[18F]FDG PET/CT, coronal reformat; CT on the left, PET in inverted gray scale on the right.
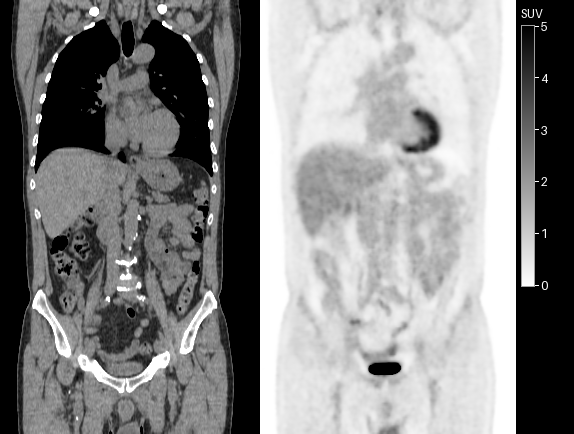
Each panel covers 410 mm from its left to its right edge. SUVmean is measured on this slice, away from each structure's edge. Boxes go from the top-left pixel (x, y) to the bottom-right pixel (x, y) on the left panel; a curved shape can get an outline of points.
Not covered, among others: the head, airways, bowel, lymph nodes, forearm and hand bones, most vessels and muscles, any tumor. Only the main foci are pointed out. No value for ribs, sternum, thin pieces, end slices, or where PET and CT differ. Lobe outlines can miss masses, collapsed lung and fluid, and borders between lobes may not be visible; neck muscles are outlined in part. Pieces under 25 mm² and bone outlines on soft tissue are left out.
The plane lies in the middle of the trunk.
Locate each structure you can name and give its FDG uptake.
On this slice:
Urinary bladder: (106, 362) to (142, 375); peak over SUV 5, where the scale ends
Liver: (35, 147) to (107, 237) and (113, 161) to (125, 184); SUVmean about 1.9
Left lower lobe: outline (178, 147) (189, 147) (209, 159) (211, 161) (212, 174) (193, 158) (171, 155)
Right lower lobe: outline (73, 128) (92, 129) (93, 131) (103, 129) (103, 146) (107, 153) (97, 149) (86, 148) (85, 146) (76, 146) (75, 144) (58, 146) (57, 148) (52, 148) (43, 156) (35, 170) (37, 145) (45, 142) (49, 139) (49, 136) (63, 129) and (119, 154) to (123, 160); SUVmean about 0.5
Right middle lobe: (37, 94) to (104, 144); SUVmean about 0.4
Left upper lobe: (142, 21) to (210, 160); SUVmean about 0.4
Right upper lobe: (43, 21) to (118, 104); SUVmean about 0.4
Pancreas: (152, 192) to (168, 202); SUVmean about 1.5
Spleen: (201, 182) to (204, 184)
Stomach: (136, 159) to (180, 191); SUVmean about 1.2
Left thyroid lobe: (132, 3) to (137, 18)
Right thyroid lobe: (117, 3) to (122, 15)
Myocardium: outline (158, 108) (167, 108) (175, 115) (179, 124) (180, 135) (176, 146) (170, 151) (160, 155) (152, 155) (141, 148) (141, 143) (145, 143) (149, 147) (161, 147) (171, 139) (172, 135) (171, 122) (165, 114) (155, 113); SUVmean about 3.7
Left atrium: (128, 110) to (151, 141); SUVmean about 1.4
Right atrium: (105, 112) to (125, 142); SUVmean about 1.5
Left ventricle: (143, 114) to (171, 146); SUVmean about 2.3
Aorta: (124, 198) to (139, 246) and (132, 45) to (153, 62) and (126, 101) to (133, 107); SUVmean about 1.5
Left iliac artery: (136, 294) to (151, 305)
Left external iliac artery: (158, 332) to (163, 342)
Right iliac artery: (101, 296) to (109, 307)
Right external iliac artery: (84, 338) to (87, 344) and (87, 329) to (92, 331)
Left iliac vein: (118, 290) to (136, 302)
Left external iliac vein: (154, 339) to (162, 352); SUVmean about 1.4
Right common iliac vein: (104, 282) to (113, 295)
Right external iliac vein: (86, 341) to (93, 356)
Inferior vena cava: (103, 135) to (125, 275); SUVmean about 1.5
Portal and splenic vein: (146, 196) to (151, 202)
Pulmonary artery: (116, 72) to (147, 90); SUVmean about 1.5
Left gluteus medius: (205, 317) to (218, 354); SUVmean about 0.7
Right gluteus medius: (27, 324) to (41, 359); SUVmean about 0.8
Left gluteus minimus: (196, 320) to (207, 361); SUVmean about 0.8
Right gluteus minimus: (39, 315) to (53, 358); SUVmean about 0.7
Left iliopsoas: outline (148, 273) (153, 276) (166, 314) (171, 315) (177, 322) (200, 303) (195, 316) (182, 332) (177, 348) (179, 356) (191, 369) (191, 375) (185, 384) (180, 382) (171, 352) (163, 344) (162, 324) (148, 291); SUVmean about 0.7
Right iliopsoas: outline (98, 280) (97, 298) (90, 316) (83, 325) (84, 352) (83, 354) (74, 354) (68, 338) (52, 310) (68, 317) (72, 317) (77, 311) (84, 310) (91, 289) and (57, 367) to (73, 384); SUVmean about 0.7
Left ilium: outline (208, 290) (214, 297) (215, 309) (209, 312) (198, 324) (190, 351) (180, 352) (183, 334) (200, 309); SUVmean about 1.1
Left hip bone: outline (164, 352) (168, 352) (169, 355) (167, 365) (157, 368) (150, 379) (144, 380) (128, 393) (126, 391) (127, 378) (132, 378) (142, 373) (154, 357); SUVmean about 1.2
Right ilium: outline (39, 289) (45, 297) (48, 309) (62, 329) (70, 352) (68, 356) (64, 356) (57, 351) (51, 325) (46, 317) (32, 307) (34, 297); SUVmean about 1.1
Right acetabulum and pubic bone: outline (80, 353) (85, 355) (91, 364) (96, 362) (109, 376) (123, 380) (123, 391) (119, 393) (114, 387) (96, 379) (91, 370) (83, 370) (78, 361); SUVmean about 1.4
Left clavicle: (157, 5) to (165, 13)
Right clavicle: (90, 7) to (97, 16)
Vertebrae (parts of two levels): (121, 261) to (126, 263) and (120, 275) to (129, 279) and (117, 287) to (124, 289)
Right ribs: (84, 23) to (93, 29) and (65, 37) to (71, 43) and (52, 54) to (57, 62) and (45, 73) to (50, 83) and (40, 94) to (44, 102) and (36, 115) to (40, 123) and (33, 135) to (36, 146) and (30, 156) to (34, 165) and (30, 180) to (34, 188) and (35, 210) to (39, 216)
Left ribs: (162, 23) to (170, 29) and (183, 35) to (189, 41) and (196, 54) to (201, 62) and (202, 75) to (207, 85) and (207, 98) to (212, 106) and (208, 121) to (212, 128) and (210, 143) to (215, 153) and (212, 163) to (216, 170) and (212, 185) to (215, 193) and (208, 213) to (212, 223)